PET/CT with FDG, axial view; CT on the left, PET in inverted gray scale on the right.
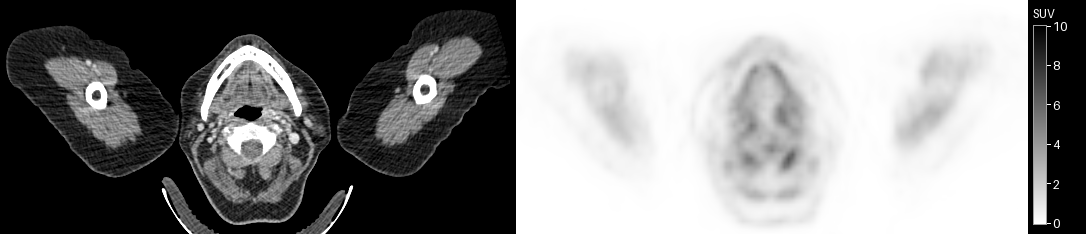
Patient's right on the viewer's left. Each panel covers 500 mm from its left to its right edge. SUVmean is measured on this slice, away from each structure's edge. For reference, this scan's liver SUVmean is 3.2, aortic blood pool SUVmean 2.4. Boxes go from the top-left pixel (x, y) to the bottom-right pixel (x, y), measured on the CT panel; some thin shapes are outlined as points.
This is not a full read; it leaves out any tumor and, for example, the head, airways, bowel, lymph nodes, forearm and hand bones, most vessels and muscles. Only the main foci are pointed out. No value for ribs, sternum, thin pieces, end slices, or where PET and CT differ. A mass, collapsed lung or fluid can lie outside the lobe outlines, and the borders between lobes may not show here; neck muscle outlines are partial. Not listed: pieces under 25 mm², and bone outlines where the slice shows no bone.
Level of the upper cervical spine.
| Structure | Location | Uptake |
|---|---|---|
| left humerus | (414, 74) to (436, 103) | SUVmean 1.4 |
| right humerus | (85, 81) to (106, 108) | SUVmean 1.6 |
| cervical vertebra | (224, 124) to (274, 150) and (272, 125) to (279, 132) | SUVmean 2.7 |
A focus of increased uptake lies at the level of the upper neck, left of the midline, behind the spine, at (266, 149) to (279, 168); peak SUV 6.5 in this picture. A focus of increased uptake lies at the level of the upper neck, right of the midline, next to the spine, at (232, 121) to (239, 129); peak SUV 5.3 in this picture. There is a focus of increased uptake at the level of the upper neck, right of the midline, behind the spine (peak SUV 5.1 in this picture), at (228, 154) to (238, 163). A focus of increased uptake lies at the level of the upper neck, over 4 cm in front of the spine, near the midline, at (255, 67) to (264, 76); peak SUV 4.8 in this picture. At the edge of a vertebra, degenerative change or muscle can take up FDG; infection, inflammation or a tumor can look the same.